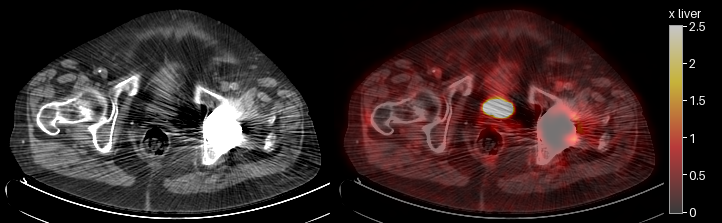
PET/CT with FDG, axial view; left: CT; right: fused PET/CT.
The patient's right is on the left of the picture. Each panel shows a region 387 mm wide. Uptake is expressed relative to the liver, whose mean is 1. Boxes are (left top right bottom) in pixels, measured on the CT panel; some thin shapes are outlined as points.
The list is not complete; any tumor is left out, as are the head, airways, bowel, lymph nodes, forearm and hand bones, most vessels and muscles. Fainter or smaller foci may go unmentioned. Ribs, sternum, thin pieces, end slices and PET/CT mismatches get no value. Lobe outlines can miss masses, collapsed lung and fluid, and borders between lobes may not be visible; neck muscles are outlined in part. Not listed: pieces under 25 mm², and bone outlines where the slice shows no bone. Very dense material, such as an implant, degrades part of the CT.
Pelvis.
Urinary bladder, (147 81 177 113), peak over 2.5 x liver, where the scale ends. The left femoral artery is at (230 83 239 89). The right femoral artery is at (93 68 100 74). Left femoral vein: (220 81 230 91). Right femoral vein at (100 69 107 78). Left gluteus maximus outline 286,150 293,152 293,158 282,170 256,176 226,188 211,192 175,194 167,187 167,180 171,178 257,163: mean uptake 0.3 times the liver's. The right gluteus maximus is at (31 139 131 185), mean uptake 0.3 times the liver's. Left iliopsoas: (248 90 256 97). Right iliopsoas: (75 76 90 89). Left hip bone, (196 86 233 164), mean uptake 0.4 times the liver's. Right acetabulum, superior pubic ramus and ischium, outline 134,75 138,75 137,90 132,95 121,92 117,97 111,145 107,152 101,152 95,147 88,127 111,114 114,87, mean uptake 0.3 times the liver's. Left femur, (203 112 244 146) and (264 137 271 149), mean uptake 0.1 times the liver's. Right femur, (36 89 105 134), mean uptake 0.2 times the liver's.
On PET there is increased uptake at (149 99 178 117), in or next to the urinary bladder (peak over 2.5 x liver, where the scale ends).